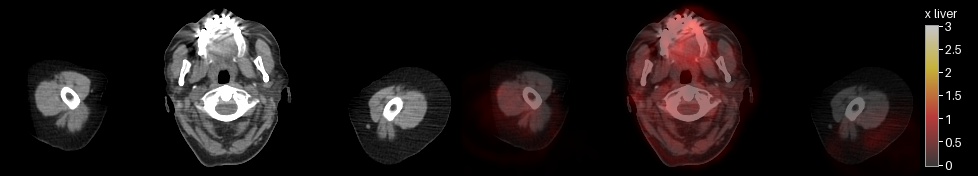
18F-FDG PET/CT, axial slice; left: CT; right: fused PET/CT.
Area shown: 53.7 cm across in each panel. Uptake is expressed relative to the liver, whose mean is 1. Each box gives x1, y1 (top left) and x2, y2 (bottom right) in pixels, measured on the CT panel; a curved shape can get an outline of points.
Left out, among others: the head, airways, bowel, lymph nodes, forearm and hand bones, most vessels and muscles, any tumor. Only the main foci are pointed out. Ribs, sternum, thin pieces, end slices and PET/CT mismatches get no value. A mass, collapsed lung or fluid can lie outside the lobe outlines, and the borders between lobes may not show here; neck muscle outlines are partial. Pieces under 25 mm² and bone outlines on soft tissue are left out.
Level of the upper cervical spine.
Structures:
Left humerus: x1=384 y1=97 x2=402 y2=119
Right humerus: x1=61 y1=87 x2=79 y2=108
Cervical vertebrae (parts of two levels): x1=198 y1=85 x2=257 y2=120 and x1=221 y1=90 x2=230 y2=100